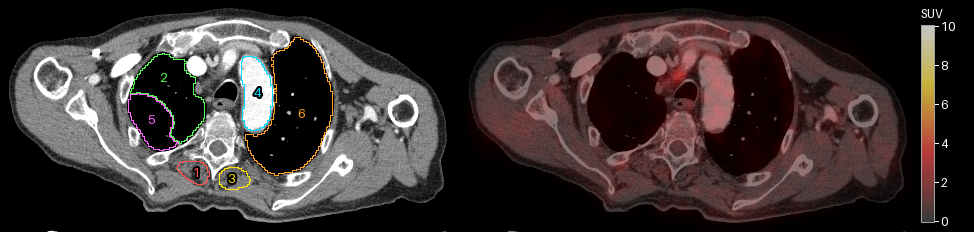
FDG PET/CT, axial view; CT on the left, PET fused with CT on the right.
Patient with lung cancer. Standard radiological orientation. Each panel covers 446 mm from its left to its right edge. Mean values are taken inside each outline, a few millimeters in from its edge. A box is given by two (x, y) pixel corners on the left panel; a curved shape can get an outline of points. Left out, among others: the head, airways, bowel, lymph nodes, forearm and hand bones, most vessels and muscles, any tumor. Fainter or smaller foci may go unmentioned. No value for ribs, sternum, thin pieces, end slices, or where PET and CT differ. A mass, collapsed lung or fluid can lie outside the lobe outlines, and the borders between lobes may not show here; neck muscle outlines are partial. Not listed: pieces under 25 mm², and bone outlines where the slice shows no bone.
The slice passes through the chest.
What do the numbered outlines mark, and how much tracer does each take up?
1: right deep back muscles, SUVmean 1.0
2: right upper lobe, SUVmean 0.5
3: left deep back muscles, SUVmean 0.7
4: aorta, SUVmean 1.7
5: right lower lobe, SUVmean 0.6
6: left upper lobe, SUVmean 0.5
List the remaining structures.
Left humerus: (388, 94)-(417, 127); SUVmean 0.4
Right humerus: (34, 56)-(72, 99); SUVmean 0.6
Left scapula: outline (341, 153) (352, 159) (352, 165) (345, 174) (332, 171) (307, 196) (273, 208) (274, 202) (279, 199) (294, 199) (305, 193) (323, 177); SUVmean 0.9
Right scapula: outline (78, 91) (83, 92) (87, 105) (95, 112) (97, 129) (104, 143) (122, 161) (149, 179) (152, 193) (141, 174) (113, 157) (93, 128) (66, 110) (69, 99); SUVmean 1.0
Sternum: (200, 20)-(270, 43)
Vertebra: (187, 119)-(238, 176); SUVmean 1.1
Right ribs: (160, 35)-(180, 54) and (121, 78)-(132, 102) and (129, 127)-(139, 145) and (186, 129)-(202, 144) and (148, 150)-(172, 164)
Left ribs: (313, 43)-(330, 78) and (321, 131)-(331, 151) and (238, 138)-(242, 144) and (284, 172)-(308, 186)
There is a focus of increased uptake in the chest, near the midline (peak SUV 3.9 in this picture), at (213, 70)-(224, 80).